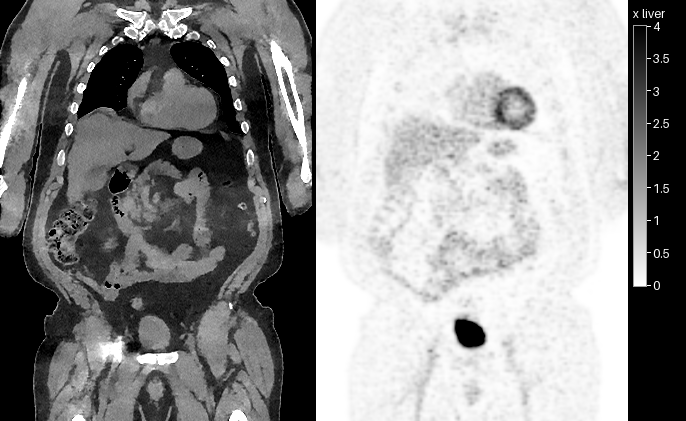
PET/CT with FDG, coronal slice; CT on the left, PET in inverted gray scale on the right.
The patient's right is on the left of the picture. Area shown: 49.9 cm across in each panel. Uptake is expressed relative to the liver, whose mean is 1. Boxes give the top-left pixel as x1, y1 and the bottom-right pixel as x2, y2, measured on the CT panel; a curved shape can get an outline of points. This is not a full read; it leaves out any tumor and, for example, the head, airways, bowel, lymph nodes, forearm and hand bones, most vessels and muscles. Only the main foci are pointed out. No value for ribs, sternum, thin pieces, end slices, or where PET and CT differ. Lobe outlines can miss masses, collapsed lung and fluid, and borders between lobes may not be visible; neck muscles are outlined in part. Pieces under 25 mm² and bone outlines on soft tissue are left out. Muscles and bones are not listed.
The plane lies in the front part of the trunk.
The urinary bladder is at x1=138 y1=316 x2=169 y2=349, peak over 4 x liver, where the scale ends. Gallbladder x1=84 y1=165 x2=108 y2=189: mean uptake 0.5 times the liver's. Right kidney at x1=101 y1=237 x2=116 y2=249. Liver x1=66 y1=111 x2=169 y2=203: here 0.9 times the whole liver's mean. Right middle lobe, x1=77 y1=81 x2=131 y2=116, mean uptake 0.2 times the liver's. Left upper lobe outline 183,41 201,42 203,45 209,46 221,61 228,81 231,101 235,111 235,121 240,130 234,130 227,124 224,116 224,106 222,105 222,96 219,92 202,79 190,74 175,60 171,53 171,46: mean uptake 0.1 times the liver's. The right upper lobe is at x1=87 y1=42 x2=141 y2=85, mean uptake 0.2 times the liver's. Pancreas, outline 156,159 170,162 181,171 181,176 172,176 160,171 148,175 148,179 144,182 140,191 137,192 137,198 139,199 134,201 136,205 139,204 141,207 145,207 144,214 142,211 139,212 138,220 131,215 126,204 126,196 132,194 135,177 149,162, mean uptake 0.5 times the liver's. Stomach x1=172 y1=135 x2=202 y2=158: mean uptake 0.9 times the liver's. Myocardium x1=172 y1=86 x2=217 y2=128: mean uptake 1.9 times the liver's. The right atrium is at x1=127 y1=75 x2=146 y2=106, mean uptake 0.6 times the liver's. The left ventricle is at x1=182 y1=91 x2=210 y2=123, mean uptake 1.4 times the liver's. Right ventricle x1=140 y1=75 x2=184 y2=129: mean uptake 0.8 times the liver's. The left external iliac or femoral artery is at x1=188 y1=334 x2=193 y2=341. Right external iliac or femoral artery: x1=112 y1=336 x2=121 y2=351. Left external iliac or femoral vein: x1=185 y1=340 x2=196 y2=359. The right femoral vein is at x1=112 y1=345 x2=121 y2=368. Portal and splenic vein at x1=127 y1=147 x2=131 y2=149. Pulmonary artery at x1=165 y1=67 x2=181 y2=78.